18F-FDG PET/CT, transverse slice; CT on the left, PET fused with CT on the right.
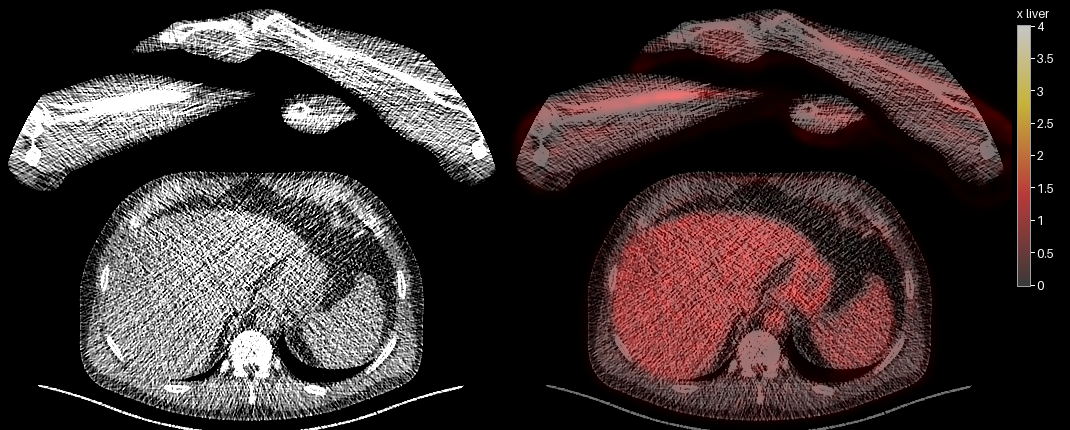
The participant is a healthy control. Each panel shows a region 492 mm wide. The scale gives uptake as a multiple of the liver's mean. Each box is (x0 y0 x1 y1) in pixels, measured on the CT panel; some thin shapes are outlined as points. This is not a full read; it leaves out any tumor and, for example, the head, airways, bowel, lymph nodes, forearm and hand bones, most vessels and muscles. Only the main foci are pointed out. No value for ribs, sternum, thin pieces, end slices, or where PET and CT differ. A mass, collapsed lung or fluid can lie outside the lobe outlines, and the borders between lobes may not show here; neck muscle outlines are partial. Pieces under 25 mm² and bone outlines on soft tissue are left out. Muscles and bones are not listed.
Lower chest and upper abdomen.
Structures:
- Liver: (108 211 304 375); here 1.0 times the whole liver's mean
- Left lower lobe: outline 283,324 287,345 305,363 327,369 369,363 361,371 335,382 303,380 285,365 280,354
- Right lower lobe: (185 359 221 380)
- Spleen: (302 277 382 365); mean uptake 0.8 times the liver's
- Stomach: (270 252 324 314); mean uptake 1.0 times the liver's
- Aorta: (256 310 279 331); mean uptake 0.9 times the liver's
- Inferior vena cava: (227 301 236 312)